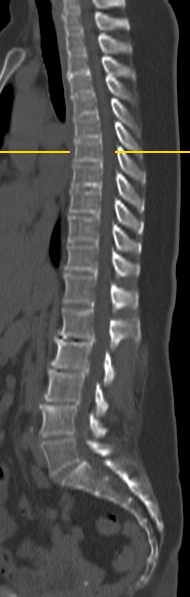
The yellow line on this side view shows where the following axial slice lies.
The slice is at T7.
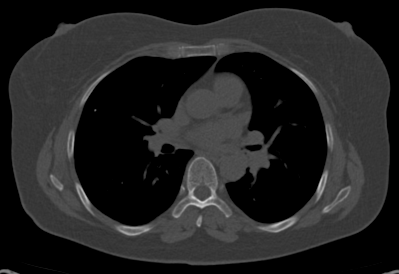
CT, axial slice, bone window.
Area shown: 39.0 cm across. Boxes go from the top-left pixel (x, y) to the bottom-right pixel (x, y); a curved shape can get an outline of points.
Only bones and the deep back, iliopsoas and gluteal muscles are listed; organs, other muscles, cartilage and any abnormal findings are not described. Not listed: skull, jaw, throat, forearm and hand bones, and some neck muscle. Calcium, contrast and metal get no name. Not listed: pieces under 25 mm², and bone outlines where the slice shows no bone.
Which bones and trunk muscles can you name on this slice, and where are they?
[{"structure": "part of T6", "location": "(197, 215) to (202, 225)"}, {"structure": "T7 vertebra", "location": "(172, 157) to (231, 217)"}, {"structure": "left 4th rib", "location": "(292, 69) to (316, 93)"}, {"structure": "left 5th rib", "location": "(326, 124) to (333, 150)"}, {"structure": "left 6th rib", "location": "(315, 171) to (326, 202)"}, {"structure": "left 7th rib", "location": "(258, 217) to (296, 231)"}, {"structure": "right 4th rib", "location": "(80, 72) to (108, 105)"}, {"structure": "right 5th rib", "location": "(67, 132) to (74, 159)"}, {"structure": "right 6th rib", "location": "(77, 183) to (94, 214)"}, {"structure": "right 7th rib", "location": "(117, 225) to (153, 235)"}, {"structure": "sternum", "location": "(181, 45) to (215, 55)"}, {"structure": "left scapula", "location": "(323, 187) to (349, 211)"}, {"structure": "right scapula", "location": "(51, 176) to (61, 189)"}, {"structure": "left deep back muscles", "location": "(204, 209) to (239, 231)"}, {"structure": "right deep back muscles", "location": "(166, 209) to (196, 231)"}]